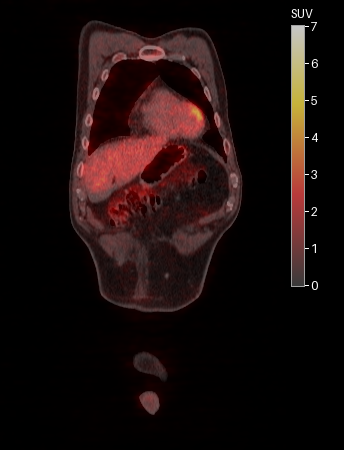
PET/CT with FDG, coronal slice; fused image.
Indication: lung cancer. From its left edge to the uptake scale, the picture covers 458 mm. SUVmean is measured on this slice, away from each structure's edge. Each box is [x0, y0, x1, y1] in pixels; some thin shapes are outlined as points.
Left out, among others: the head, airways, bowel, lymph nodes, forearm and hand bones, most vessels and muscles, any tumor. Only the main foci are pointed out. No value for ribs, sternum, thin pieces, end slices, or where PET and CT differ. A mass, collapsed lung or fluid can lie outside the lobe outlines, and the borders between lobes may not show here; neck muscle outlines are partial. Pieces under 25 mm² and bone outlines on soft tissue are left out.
The plane lies in the front part of the trunk.
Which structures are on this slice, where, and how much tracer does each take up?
On this slice:
Liver: [84, 137, 166, 201]; SUVmean 2.1
Right middle lobe: [88, 92, 140, 153]; SUVmean 0.5
Left upper lobe: outline 161,60 185,67 199,82 202,93 212,109 212,119 222,142 224,158 213,145 203,138 205,133 211,130 207,114 187,96 182,95 166,83 159,74 159,69 156,65; SUVmean 0.3
Right upper lobe: [97, 60, 157, 102]; SUVmean 0.5
Stomach: [139, 146, 185, 188]; SUVmean 1.0
Myocardium: [172, 101, 205, 140]; SUVmean 1.9
Left ventricle: [180, 109, 200, 134]; SUVmean 2.1
Right ventricle: [141, 88, 180, 138]; SUVmean 1.4
Sternum: [139, 47, 163, 61]
Right ribs: [112, 52, 122, 61] and [101, 69, 106, 80] and [92, 88, 97, 98] and [86, 114, 91, 125] and [82, 137, 87, 147] and [77, 163, 81, 175] and [76, 189, 79, 192]
Left ribs: [192, 67, 199, 78] and [204, 88, 210, 100] and [214, 112, 218, 126] and [223, 141, 228, 153] and [231, 172, 237, 179]